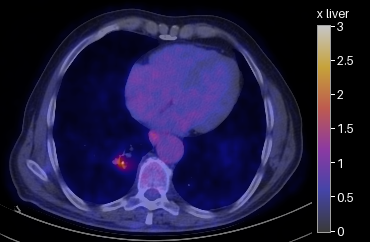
18F-FDG PET/CT, transverse slice; fused image.
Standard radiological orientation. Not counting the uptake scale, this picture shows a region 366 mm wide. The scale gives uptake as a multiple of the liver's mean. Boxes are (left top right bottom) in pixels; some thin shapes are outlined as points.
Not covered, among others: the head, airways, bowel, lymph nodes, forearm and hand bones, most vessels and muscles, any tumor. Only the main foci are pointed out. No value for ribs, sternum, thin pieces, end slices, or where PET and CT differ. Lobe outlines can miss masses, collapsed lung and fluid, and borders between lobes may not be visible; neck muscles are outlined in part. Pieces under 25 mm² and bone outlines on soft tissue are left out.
Thoracic level.
The left lower lobe is at (173 108 266 210), mean uptake 0.3 times the liver's. The right lower lobe is at (53 94 150 203), mean uptake 0.3 times the liver's. Right middle lobe, (55 31 155 119), mean uptake 0.2 times the liver's. Left upper lobe: (235 53 263 110). The myocardium is at outline 219,56 231,59 238,66 239,94 233,108 220,124 207,131 197,131 193,126 215,118 229,100 235,85 233,67 227,62 218,62 206,69 190,88 179,93 173,101 171,92 202,63. Left atrium (154 105 191 131): mean uptake 0.8 times the liver's. Right atrium, (125 64 168 120), mean uptake 0.8 times the liver's. Left ventricle, (174 63 234 125), mean uptake 0.7 times the liver's. The right ventricle is at (150 45 218 93), mean uptake 0.7 times the liver's. Aorta, (156 135 184 162), mean uptake 0.8 times the liver's. Left deep back muscles (154 211 192 225): mean uptake 0.4 times the liver's. Right deep back muscles, (113 208 145 222), mean uptake 0.4 times the liver's. Right scapula: (27 161 46 180). The sternum is at (160 29 176 39). The vertebrae (parts of two levels) are at (124 159 178 214) and (146 213 151 223), mean uptake 0.8 times the liver's. The right ribs are at outline 82,42 84,43 83,47 65,71 59,73 67,57 and (47 99 54 126) and (48 141 58 171) and (63 188 87 210) and (102 199 125 210). Left ribs at (244 55 262 84) and (265 101 272 127) and (261 140 270 164) and outline 257,176 260,178 259,182 250,196 240,206 230,211 and (186 206 209 217).
A focus of increased uptake lies in the chest, right of the midline, at (116 157 125 168); peak uptake 1.9 times the liver's mean.